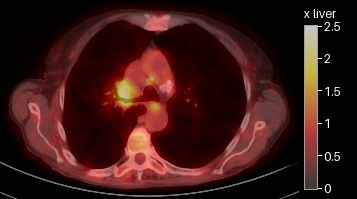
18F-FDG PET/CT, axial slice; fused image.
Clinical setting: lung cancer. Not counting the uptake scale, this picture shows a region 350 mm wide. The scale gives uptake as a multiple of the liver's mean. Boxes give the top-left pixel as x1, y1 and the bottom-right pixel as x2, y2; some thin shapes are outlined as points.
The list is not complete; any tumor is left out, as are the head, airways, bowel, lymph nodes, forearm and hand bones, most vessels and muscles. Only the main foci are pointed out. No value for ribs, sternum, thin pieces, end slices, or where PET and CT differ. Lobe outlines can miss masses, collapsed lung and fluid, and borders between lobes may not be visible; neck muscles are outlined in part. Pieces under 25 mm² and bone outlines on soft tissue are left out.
Thoracic level.
Left lower lobe x1=152 y1=128 x2=208 y2=167: mean uptake 0.3 times the liver's. Right lower lobe x1=67 y1=111 x2=143 y2=168: mean uptake 0.3 times the liver's. Left upper lobe x1=154 y1=24 x2=245 y2=160: mean uptake 0.2 times the liver's. Right upper lobe, x1=63 y1=22 x2=153 y2=133 and x1=119 y1=106 x2=144 y2=117, mean uptake 0.3 times the liver's. Aorta x1=143 y1=51 x2=170 y2=84 and x1=145 y1=105 x2=167 y2=131: mean uptake 0.9 times the liver's. The left deep back muscles are at x1=144 y1=170 x2=162 y2=180. The right deep back muscles are at x1=115 y1=171 x2=135 y2=183. Left scapula at outline 258,121 263,122 264,126 254,133 250,145 241,153 231,156 224,163 221,173 214,172 230,155 238,153 248,146 253,136 255,123. Right scapula at outline 30,103 37,105 39,109 39,131 57,150 62,161 57,159 56,152 39,133 37,129 38,118 30,110. Sternum: x1=145 y1=15 x2=169 y2=30. The vertebrae (parts of two levels) are at x1=135 y1=129 x2=148 y2=140 and outline 133,132 139,134 140,142 144,142 143,137 148,141 150,157 164,169 164,173 146,167 141,170 131,168 119,176 114,174 129,159 128,139 and x1=138 y1=171 x2=141 y2=178. Right ribs: x1=60 y1=89 x2=64 y2=109 and x1=58 y1=123 x2=65 y2=140 and x1=63 y1=150 x2=76 y2=165 and x1=90 y1=164 x2=117 y2=176. Left ribs at x1=244 y1=75 x2=249 y2=100 and x1=240 y1=114 x2=248 y2=130 and x1=225 y1=138 x2=236 y2=154 and outline 153,147 155,152 168,163 178,168 201,169 201,172 198,174 182,174 167,170 160,161 151,155.
There is a focus of increased uptake in the chest, right of the midline, next to the right upper lobe (peak uptake 2.3 times the liver's mean), at x1=115 y1=79 x2=134 y2=106.